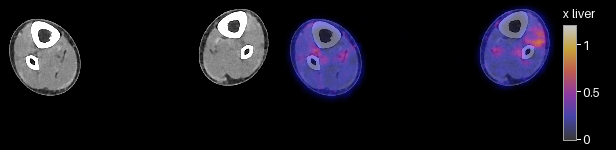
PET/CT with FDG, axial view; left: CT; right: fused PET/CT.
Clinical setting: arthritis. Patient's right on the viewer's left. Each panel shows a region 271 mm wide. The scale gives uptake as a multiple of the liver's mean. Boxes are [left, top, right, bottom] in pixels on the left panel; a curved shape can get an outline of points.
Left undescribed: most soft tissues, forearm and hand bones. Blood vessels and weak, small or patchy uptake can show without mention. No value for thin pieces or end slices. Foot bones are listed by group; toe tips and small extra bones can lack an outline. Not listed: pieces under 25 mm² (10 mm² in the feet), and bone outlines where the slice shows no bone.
Lower legs.
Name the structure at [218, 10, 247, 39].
Left tibia, mean uptake 0.1 times the liver's.
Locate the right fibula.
At [26, 55, 39, 69].
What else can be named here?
Right tibia: [31, 21, 59, 48]; mean uptake 0.1 times the liver's
Left fibula: [241, 44, 253, 59]